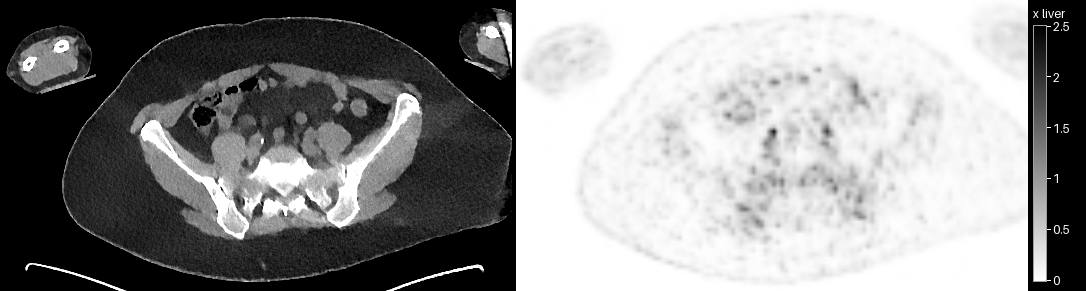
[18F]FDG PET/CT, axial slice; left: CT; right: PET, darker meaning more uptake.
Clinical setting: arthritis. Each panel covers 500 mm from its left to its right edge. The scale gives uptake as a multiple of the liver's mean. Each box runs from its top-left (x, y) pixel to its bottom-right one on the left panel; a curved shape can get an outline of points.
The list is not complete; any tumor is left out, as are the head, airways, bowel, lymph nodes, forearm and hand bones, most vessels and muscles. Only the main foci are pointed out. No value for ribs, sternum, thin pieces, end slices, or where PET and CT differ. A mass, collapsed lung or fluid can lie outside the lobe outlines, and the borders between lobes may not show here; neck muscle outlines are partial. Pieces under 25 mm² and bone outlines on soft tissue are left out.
The slice passes through the pelvis.
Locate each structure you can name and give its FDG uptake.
| Structure | Location | Uptake |
|---|---|---|
| left iliac artery | (306, 128) to (316, 137) | - |
| right iliac artery | (249, 134) to (263, 145) | - |
| left iliac vein | (301, 137) to (320, 156) | - |
| right iliac vein | (246, 145) to (259, 159) | - |
| left deep back muscles | (292, 209) to (323, 227) | mean uptake 0.2 times the liver's |
| right deep back muscles | (251, 214) to (282, 233) | mean uptake 0.3 times the liver's |
| left gluteus maximus | (360, 194) to (393, 217) | mean uptake 0.1 times the liver's |
| right gluteus maximus | (180, 209) to (219, 233) | mean uptake 0.3 times the liver's |
| left gluteus medius | (360, 117) to (419, 197) | mean uptake 0.2 times the liver's |
| right gluteus medius | outline (146, 145) (162, 152) (207, 191) (214, 205) (213, 213) (203, 213) (192, 207) (160, 184) (144, 159) (143, 146) | mean uptake 0.2 times the liver's |
| left psoas | (317, 123) to (348, 157) | mean uptake 0.1 times the liver's |
| left iliacus | outline (392, 106) (390, 125) (376, 144) (356, 159) (346, 159) (346, 155) (363, 138) (381, 125) | mean uptake 0.1 times the liver's |
| right iliopsoas | (174, 132) to (245, 176) | mean uptake 0.1 times the liver's |
| left ilium | outline (402, 91) (417, 97) (420, 110) (411, 113) (367, 163) (358, 180) (358, 210) (354, 218) (340, 227) (333, 225) (327, 214) (338, 204) (348, 165) (363, 160) (384, 138) (393, 123) (396, 102) | mean uptake 0.5 times the liver's |
| right ilium | outline (152, 119) (160, 122) (163, 135) (175, 155) (199, 176) (218, 183) (238, 215) (248, 222) (243, 238) (236, 239) (218, 224) (218, 211) (206, 186) (178, 166) (154, 142) (141, 136) (141, 127) | mean uptake 0.5 times the liver's |
| sacrum | (218, 157) to (344, 215) and (264, 199) to (306, 216) | mean uptake 0.6 times the liver's |